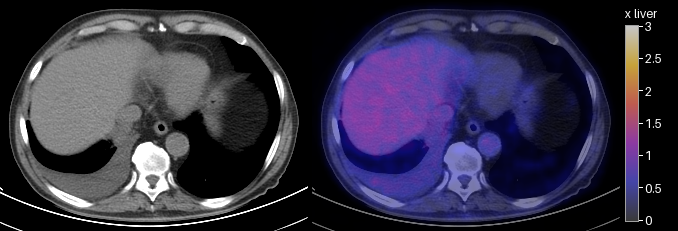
PET/CT with FDG, transverse slice; left: CT; right: fused PET/CT.
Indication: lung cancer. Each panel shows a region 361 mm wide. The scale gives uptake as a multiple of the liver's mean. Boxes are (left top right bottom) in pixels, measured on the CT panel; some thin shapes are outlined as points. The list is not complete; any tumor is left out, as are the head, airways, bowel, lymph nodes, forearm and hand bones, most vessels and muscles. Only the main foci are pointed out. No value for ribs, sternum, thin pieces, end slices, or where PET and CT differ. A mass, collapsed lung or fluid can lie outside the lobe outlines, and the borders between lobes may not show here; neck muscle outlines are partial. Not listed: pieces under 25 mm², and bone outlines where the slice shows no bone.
Level of the lung bases and upper abdomen.
The liver is at (31 40 148 152), here 1.0 times the whole liver's mean. Left lower lobe, outline 264,68 274,81 279,117 274,137 259,169 248,183 232,193 208,197 191,192 180,183 178,176 191,153 191,140 186,131 175,125 194,120 210,144 231,158 246,160 258,155 262,151 271,112 267,91 253,74, mean uptake 0.2 times the liver's. Right lower lobe: outline 27,124 39,147 51,155 63,158 79,156 99,147 101,142 104,151 108,150 111,154 101,166 88,172 49,167 36,157. Left upper lobe (222 38 265 73): mean uptake 0.1 times the liver's. Stomach: (207 86 224 112) and (207 115 216 130). The myocardium is at (163 58 210 113). Left ventricle: (187 70 199 87). Right ventricle at (139 52 191 87). Aorta (166 132 189 156): mean uptake 0.7 times the liver's. Inferior vena cava, (117 104 140 123), mean uptake 0.8 times the liver's. The left deep back muscles are at (156 194 190 209), mean uptake 0.3 times the liver's. Right deep back muscles, (110 193 147 209), mean uptake 0.3 times the liver's. The vertebrae (parts of two levels) are at (135 145 168 185) and (136 185 168 200). The right ribs are at (30 61 41 80) and (20 118 27 143) and (125 172 136 191) and outline 49,186 91,205 78,206 68,202 55,194. Left ribs at (274 73 282 101) and (265 137 278 167) and (167 173 173 184) and (201 198 229 207).